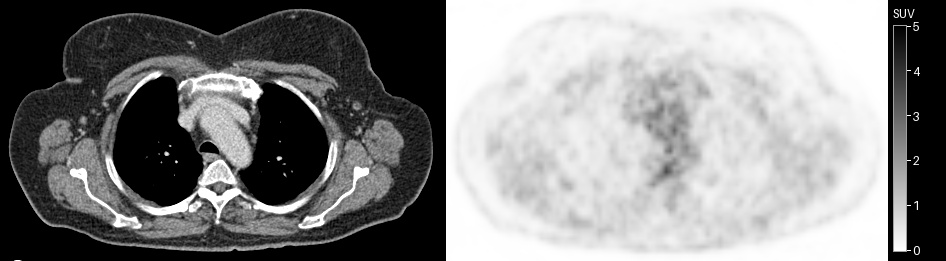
[18F]FDG PET/CT, axial slice; left: CT; right: PET, darker meaning more uptake.
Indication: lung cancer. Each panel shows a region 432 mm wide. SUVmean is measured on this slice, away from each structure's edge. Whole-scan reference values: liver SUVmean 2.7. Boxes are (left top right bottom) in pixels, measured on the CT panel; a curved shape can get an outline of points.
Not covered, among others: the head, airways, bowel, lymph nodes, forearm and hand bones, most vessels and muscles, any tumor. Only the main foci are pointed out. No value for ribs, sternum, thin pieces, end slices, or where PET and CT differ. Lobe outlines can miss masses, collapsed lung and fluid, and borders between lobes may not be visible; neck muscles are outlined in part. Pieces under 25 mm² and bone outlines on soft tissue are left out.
Chest.
| Structure | Location | Uptake |
|---|---|---|
| left lower lobe | (248 184 291 203) | - |
| left upper lobe | (241 84 327 195) | SUVmean 0.6, well below the liver |
| right upper lobe | (115 78 202 205) | SUVmean 0.5, well below the liver |
| aorta | (204 106 250 166) | SUVmean 1.9, below the liver |
| left deep back muscles | (223 201 256 225) | SUVmean 0.8 |
| right deep back muscles | (184 203 214 225) | SUVmean 0.7 |
| left scapula | outline 355,167 365,167 368,172 358,178 353,190 325,214 321,224 301,227 300,224 307,216 322,213 352,187 | - |
| right scapula | outline 73,168 83,168 86,171 88,189 95,197 118,214 135,217 139,225 115,225 115,217 111,211 92,199 84,182 70,173 | - |
| sternum | (192 72 244 94) | - |
| vertebrae (parts of two levels) | (202 160 234 183) and (202 189 209 193) and outline 235,191 237,194 224,203 218,216 215,206 206,197 201,196 201,194 212,192 220,197 225,192 229,194 and (189 201 200 211) | SUVmean 2.2 |
| right ribs | (123 72 160 106) and (106 158 123 189) and outline 201,180 202,186 199,192 188,203 187,208 182,211 155,214 140,206 152,209 173,206 193,195 199,188 | - |
| left ribs | (277 81 320 118) and (323 143 336 182) and outline 240,190 255,201 269,207 291,206 298,201 305,200 296,208 288,211 269,211 268,209 255,207 | - |